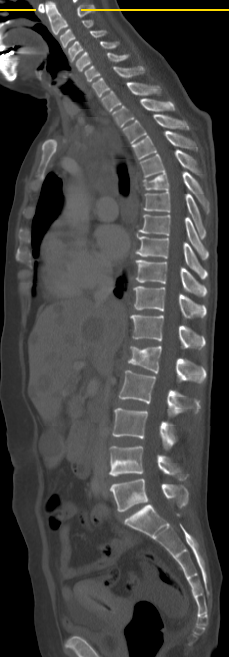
Sagittal CT along the spine; the yellow line, broken over the vertebra, marks the level of the next picture.
Level: C1.
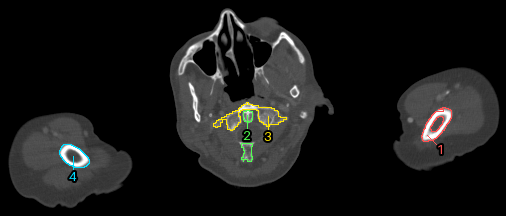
Transverse CT slice, bone window.
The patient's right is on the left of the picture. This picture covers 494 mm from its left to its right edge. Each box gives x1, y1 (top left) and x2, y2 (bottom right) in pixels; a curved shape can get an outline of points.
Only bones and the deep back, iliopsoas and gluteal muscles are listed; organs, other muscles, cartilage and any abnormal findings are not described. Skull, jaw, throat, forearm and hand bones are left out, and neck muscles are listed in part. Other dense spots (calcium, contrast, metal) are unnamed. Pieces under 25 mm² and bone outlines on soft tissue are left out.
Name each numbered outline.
1: left humerus
2: C2 vertebra
3: C1 vertebra
4: right humerus